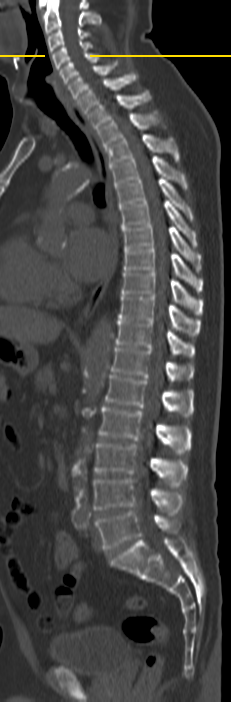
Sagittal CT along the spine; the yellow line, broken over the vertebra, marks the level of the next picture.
Level: C4.
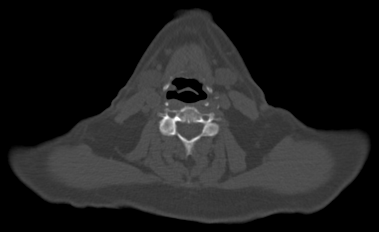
Transverse CT slice, bone window.
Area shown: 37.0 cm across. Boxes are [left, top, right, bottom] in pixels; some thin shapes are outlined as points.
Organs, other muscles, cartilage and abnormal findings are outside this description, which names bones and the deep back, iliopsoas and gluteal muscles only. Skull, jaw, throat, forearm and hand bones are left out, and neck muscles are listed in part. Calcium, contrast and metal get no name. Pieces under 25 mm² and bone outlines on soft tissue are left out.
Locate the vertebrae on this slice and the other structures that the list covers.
Structures:
- C4: [156, 107, 220, 135]
- Part of C5: [178, 134, 200, 153]